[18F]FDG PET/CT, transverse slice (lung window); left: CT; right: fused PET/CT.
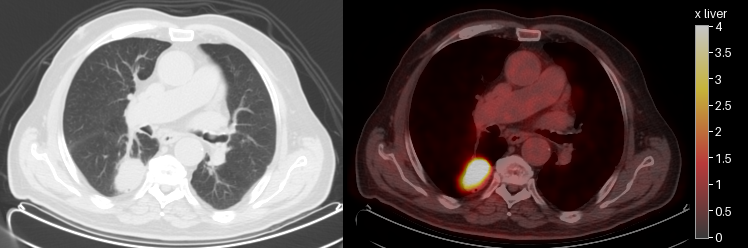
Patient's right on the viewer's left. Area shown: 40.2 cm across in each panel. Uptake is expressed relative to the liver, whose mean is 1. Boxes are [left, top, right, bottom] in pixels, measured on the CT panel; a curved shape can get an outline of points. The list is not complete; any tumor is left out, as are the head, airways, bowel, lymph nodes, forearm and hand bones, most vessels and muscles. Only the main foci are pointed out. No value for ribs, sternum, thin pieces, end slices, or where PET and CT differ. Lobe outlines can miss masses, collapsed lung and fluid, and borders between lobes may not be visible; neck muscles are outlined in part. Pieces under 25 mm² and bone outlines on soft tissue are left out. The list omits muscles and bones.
The slice passes through the chest.
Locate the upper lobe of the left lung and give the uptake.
At [199, 43, 276, 182]; about 0.2 x liver.
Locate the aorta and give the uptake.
At [158, 51, 192, 84] and [175, 138, 203, 165]; about 0.8 x liver.
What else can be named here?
Lower lobe of the left lung: [190, 162, 254, 209]; about 0.2 x liver
Lower lobe of the right lung: [68, 131, 120, 197] and [132, 134, 158, 162]; about 0.3 x liver
Upper lobe of the right lung: [63, 37, 170, 147]; about 0.2 x liver
Pulmonary artery: [135, 67, 216, 122] and [216, 151, 223, 160]; about 0.8 x liver
There is a focus of increased uptake in the right lung field, in or next to the lower lobe of the right lung (peak above the display maximum of 4 x liver), at [110, 156, 144, 191].